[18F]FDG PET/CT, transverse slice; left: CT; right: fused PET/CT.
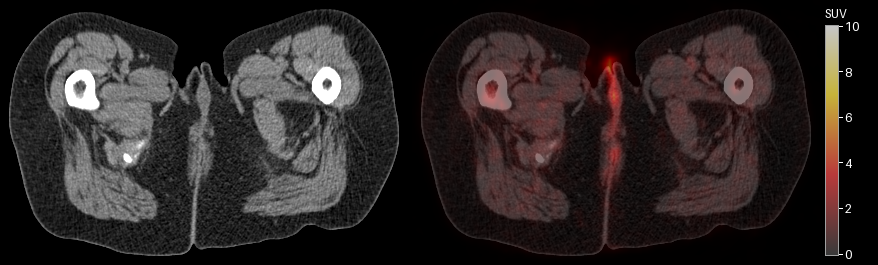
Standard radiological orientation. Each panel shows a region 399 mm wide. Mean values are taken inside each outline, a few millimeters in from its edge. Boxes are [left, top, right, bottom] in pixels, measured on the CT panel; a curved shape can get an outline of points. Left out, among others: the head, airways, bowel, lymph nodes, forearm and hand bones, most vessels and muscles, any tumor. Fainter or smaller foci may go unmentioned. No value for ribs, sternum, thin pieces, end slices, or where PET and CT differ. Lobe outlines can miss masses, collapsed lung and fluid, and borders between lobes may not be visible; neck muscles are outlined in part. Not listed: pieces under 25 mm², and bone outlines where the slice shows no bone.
Upper thighs.
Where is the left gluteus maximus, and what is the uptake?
At [253, 136, 342, 212]; mean SUV 0.6.
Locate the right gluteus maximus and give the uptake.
At [63, 133, 153, 218]; mean SUV 0.6.
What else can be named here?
Left femur: [312, 66, 340, 104]; mean SUV 0.8
Right ischium: [125, 154, 135, 161]
Right femur: [65, 69, 98, 109]; mean SUV 1.4
There is also increased uptake at [195, 59, 199, 73] (SUV up to 5.1 here), outside the named organs.